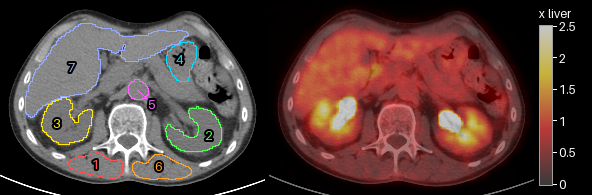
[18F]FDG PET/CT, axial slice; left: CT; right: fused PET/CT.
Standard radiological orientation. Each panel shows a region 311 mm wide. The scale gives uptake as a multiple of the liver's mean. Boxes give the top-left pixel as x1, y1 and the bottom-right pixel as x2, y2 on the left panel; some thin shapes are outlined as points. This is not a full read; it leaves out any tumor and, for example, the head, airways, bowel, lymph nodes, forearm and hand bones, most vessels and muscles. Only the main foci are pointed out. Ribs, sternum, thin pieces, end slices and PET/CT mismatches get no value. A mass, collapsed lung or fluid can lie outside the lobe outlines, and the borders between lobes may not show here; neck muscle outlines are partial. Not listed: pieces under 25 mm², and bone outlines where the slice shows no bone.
Abdomen.
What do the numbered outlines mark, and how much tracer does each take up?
1: right deep back muscles, mean uptake 0.4 times the liver's
2: left kidney, mean uptake 1.4 times the liver's
3: right kidney, mean uptake 1.6 times the liver's
4: stomach, mean uptake 0.8 times the liver's
5: aorta, mean uptake 0.8 times the liver's
6: left deep back muscles, mean uptake 0.4 times the liver's
7: liver, mean uptake on this slice 1.0 times the whole liver's mean
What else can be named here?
Pancreas: outline 151,56 161,59 176,81 191,82 195,94 188,98 176,98 167,93 157,80 155,70 143,62 and x1=111 y1=62 x2=141 y2=75; mean uptake 0.8 times the liver's
Inferior vena cava: x1=98 y1=76 x2=118 y2=91; mean uptake 0.8 times the liver's
Left psoas: x1=150 y1=118 x2=160 y2=142
Right psoas: x1=94 y1=114 x2=105 y2=140
Vertebra: outline 123,104 136,105 142,109 145,117 145,140 161,151 148,149 143,157 137,150 132,150 127,156 127,171 125,153 122,150 109,154 105,147 93,148 109,139 110,114 115,107; mean uptake 0.6 times the liver's
Right ribs: x1=24 y1=72 x2=29 y2=83 and x1=19 y1=98 x2=23 y2=110 and x1=27 y1=130 x2=36 y2=144 and x1=52 y1=153 x2=64 y2=158
Left ribs: x1=237 y1=80 x2=242 y2=89 and x1=242 y1=108 x2=246 y2=120 and x1=227 y1=142 x2=235 y2=153 and x1=199 y1=161 x2=210 y2=166
On PET there is increased uptake at x1=170 y1=111 x2=199 y2=140 and x1=201 y1=120 x2=204 y2=125, in or next to the left kidney (highest among them: peak above 2.5 times the liver's mean, the top of the scale). Increased uptake in or close to the right kidney lies at x1=51 y1=104 x2=58 y2=114 and x1=63 y1=97 x2=86 y2=129; brightest of these: peak above 2.5 times the liver's mean, the top of the scale.